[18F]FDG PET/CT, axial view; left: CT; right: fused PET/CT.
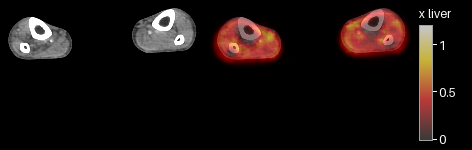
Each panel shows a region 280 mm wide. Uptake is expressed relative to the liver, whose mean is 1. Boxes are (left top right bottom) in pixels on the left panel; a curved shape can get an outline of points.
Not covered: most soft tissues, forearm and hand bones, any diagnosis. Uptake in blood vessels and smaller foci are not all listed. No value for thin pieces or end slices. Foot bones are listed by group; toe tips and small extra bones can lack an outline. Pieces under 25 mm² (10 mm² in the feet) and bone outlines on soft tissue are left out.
Lower legs.
Structures:
Left fibula: (174 35 183 44)
Right fibula: (20 43 29 52)
Left tibia: (152 9 174 31); mean uptake 0.2 times the liver's
Right tibia: (28 17 51 40); mean uptake 0.2 times the liver's